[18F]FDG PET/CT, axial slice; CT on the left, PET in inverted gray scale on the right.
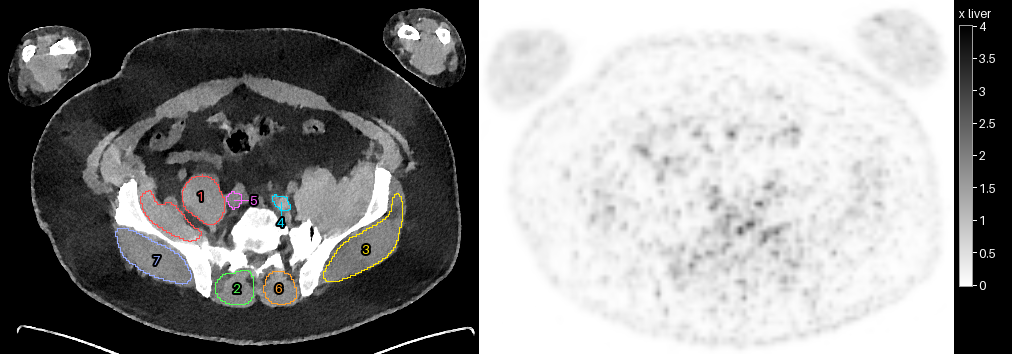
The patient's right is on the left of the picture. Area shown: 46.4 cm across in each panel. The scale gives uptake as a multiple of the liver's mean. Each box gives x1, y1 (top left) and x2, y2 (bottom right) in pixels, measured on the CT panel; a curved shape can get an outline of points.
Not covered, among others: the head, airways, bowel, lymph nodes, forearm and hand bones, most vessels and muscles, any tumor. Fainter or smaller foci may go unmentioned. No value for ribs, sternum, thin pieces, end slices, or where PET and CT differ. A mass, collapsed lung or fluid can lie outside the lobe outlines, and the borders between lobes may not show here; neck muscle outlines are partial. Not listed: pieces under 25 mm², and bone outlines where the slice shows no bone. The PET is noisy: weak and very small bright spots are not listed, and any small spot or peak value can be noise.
The slice passes through the pelvis.
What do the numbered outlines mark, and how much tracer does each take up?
1: right psoas and iliacus, mean uptake 0.2 times the liver's
2: right deep back muscles, mean uptake 0.4 times the liver's
3: left gluteus medius, mean uptake 0.3 times the liver's
4: left iliac vein
5: right iliac vein
6: left deep back muscles, mean uptake 0.3 times the liver's
7: right gluteus medius, mean uptake 0.2 times the liver's
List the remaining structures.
Left iliac artery: x1=288 y1=182 x2=296 y2=192
Right iliac artery: x1=232 y1=184 x2=244 y2=192
Left iliopsoas: x1=294 y1=164 x2=373 y2=232; mean uptake 0.3 times the liver's
Left ilium: outline 376,167 389,172 386,211 374,222 335,244 320,270 315,288 303,297 299,288 299,270 324,239 338,235 366,214 375,189; mean uptake 0.6 times the liver's
Right ilium: outline 129,180 136,180 140,211 152,226 177,241 199,247 209,266 209,297 198,292 189,262 179,249 163,238 117,223 118,192; mean uptake 0.6 times the liver's
Sacrum: x1=201 y1=242 x2=282 y2=277 and x1=290 y1=227 x2=320 y2=263; mean uptake 0.7 times the liver's
Vertebra: x1=230 y1=209 x2=286 y2=241; mean uptake 1.1 times the liver's